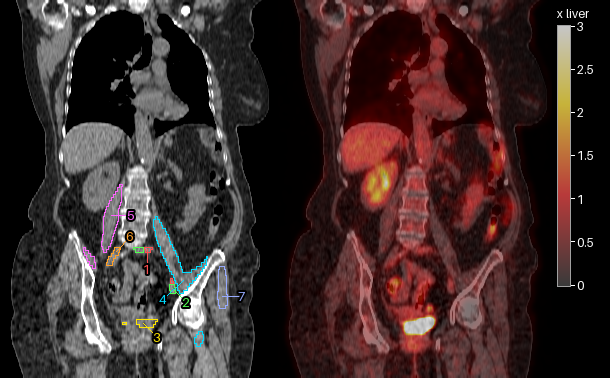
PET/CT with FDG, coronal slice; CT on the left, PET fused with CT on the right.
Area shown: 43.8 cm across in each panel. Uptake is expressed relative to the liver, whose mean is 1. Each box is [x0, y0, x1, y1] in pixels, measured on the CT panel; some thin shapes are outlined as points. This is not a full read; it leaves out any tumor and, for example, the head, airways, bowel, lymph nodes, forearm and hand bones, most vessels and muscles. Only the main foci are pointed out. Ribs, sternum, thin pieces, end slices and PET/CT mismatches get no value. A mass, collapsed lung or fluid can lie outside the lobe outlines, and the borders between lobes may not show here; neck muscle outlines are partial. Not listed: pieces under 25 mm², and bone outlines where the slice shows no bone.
The plane lies in the middle of the trunk.
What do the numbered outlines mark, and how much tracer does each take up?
1: left iliac artery
2: left iliac or femoral vein
3: urinary bladder, peak above 3 times the liver's mean, the top of the scale
4: left iliopsoas, mean uptake 0.3 times the liver's
5: right psoas and iliacus, mean uptake 0.5 times the liver's
6: right iliac vein
7: left gluteus medius, mean uptake 0.3 times the liver's
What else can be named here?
Left adrenal gland: [158, 150, 165, 161]
Right adrenal gland: [119, 137, 124, 152]
Right kidney: [83, 162, 119, 211]; mean uptake 1.5 times the liver's
Liver: [64, 122, 123, 174]; here 1.1 times the whole liver's mean
Left lower lobe: outline 189,112 192,112 193,116 212,119 213,124 207,124 206,121 184,121 183,124 174,124 168,130 157,133 154,124 156,119 157,122 179,122 180,119 188,116
Right lower lobe: [66, 72, 133, 133]; mean uptake 0.4 times the liver's
Left upper lobe: [158, 16, 212, 118]; mean uptake 0.2 times the liver's
Right upper lobe: [73, 12, 142, 77]; mean uptake 0.2 times the liver's
Pancreas: [173, 166, 181, 180]
Stomach: [164, 137, 172, 146]
Myocardium: [165, 100, 187, 121]
Left atrium: [137, 87, 170, 111]; mean uptake 0.7 times the liver's
Left ventricle: [167, 106, 174, 111]
Aorta: [134, 109, 152, 165] and [153, 41, 169, 55]; mean uptake 0.9 times the liver's
Portal and splenic vein: [169, 162, 173, 168]
Pulmonary artery: [152, 59, 165, 77] and [130, 72, 148, 83]; mean uptake 0.7 times the liver's
Right gluteus maximus: [47, 275, 60, 340]; mean uptake 0.3 times the liver's
Right gluteus medius: [59, 241, 77, 293]; mean uptake 0.4 times the liver's
Left gluteus minimus: [205, 272, 216, 311]; mean uptake 0.3 times the liver's
Left ilium and acetabulum: outline 214,250 220,250 224,258 223,261 219,262 219,265 214,266 206,278 206,283 200,291 199,305 196,302 187,302 186,305 182,305 181,308 177,309 175,324 172,324 172,309 175,303 181,294 187,291 188,287 199,277; mean uptake 0.4 times the liver's
Left inferior pubic (ischiopubic) ramus: [158, 337, 162, 349]
Right ilium, acetabulum and ischium: outline 71,231 75,231 82,255 94,275 91,302 100,333 104,340 110,344 109,352 101,352 96,343 89,343 86,340 86,325 81,315 83,272 77,250 72,241 69,240; mean uptake 0.6 times the liver's
Left clavicle: [182, 6, 189, 15]
Right clavicle: [86, 6, 94, 15]
Left femur: [179, 303, 203, 330]; mean uptake 0.2 times the liver's
Right humerus: [42, 0, 67, 27]; mean uptake 0.2 times the liver's
Right scapula: [72, 9, 77, 15] and [56, 28, 60, 30]
Vertebrae (parts of six levels): [127, 0, 147, 8] and [132, 166, 143, 171] and [125, 175, 148, 193] and [121, 197, 150, 215] and [119, 216, 148, 236] and [122, 237, 139, 246]; mean uptake 0.7 times the liver's
Right ribs: [105, 6, 115, 11] and [86, 22, 93, 30] and [75, 37, 80, 46] and [70, 50, 74, 58] and [68, 59, 72, 68] and [67, 72, 71, 80] and [67, 87, 69, 96] and [65, 103, 67, 115] and [62, 128, 64, 136] and [59, 153, 61, 161] and [65, 178, 68, 186]
Left ribs: [173, 19, 180, 27] and [188, 31, 194, 43] and [203, 50, 206, 58] and [207, 62, 209, 68] and [207, 78, 211, 83] and [209, 91, 212, 99] and [210, 103, 214, 115] and [217, 128, 221, 136] and [223, 153, 226, 161] and [226, 178, 229, 183]
On PET there is increased uptake at [126, 316, 156, 333], in or next to the urinary bladder (peak above 3 times the liver's mean, the top of the scale). On PET there is increased uptake at [97, 194, 100, 199] and [103, 172, 110, 190], in or next to the right kidney (brightest of these: peak above 3 times the liver's mean, the top of the scale).